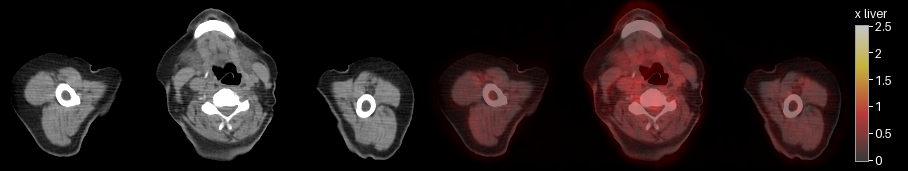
[18F]FDG PET/CT, axial view; left: CT; right: fused PET/CT.
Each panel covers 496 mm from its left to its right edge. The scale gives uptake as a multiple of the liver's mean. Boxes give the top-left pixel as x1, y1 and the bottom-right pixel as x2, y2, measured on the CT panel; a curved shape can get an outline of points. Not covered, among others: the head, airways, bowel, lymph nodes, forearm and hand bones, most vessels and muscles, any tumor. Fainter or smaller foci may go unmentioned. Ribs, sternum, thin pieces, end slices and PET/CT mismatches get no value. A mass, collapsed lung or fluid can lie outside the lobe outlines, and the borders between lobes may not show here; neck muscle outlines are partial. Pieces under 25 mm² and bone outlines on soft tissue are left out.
Level of the middle cervical spine.
| Structure | Location | Uptake |
|---|---|---|
| left humerus | x1=357 y1=94 x2=375 y2=117 | mean uptake 0.3 times the liver's |
| right humerus | x1=56 y1=84 x2=79 y2=106 | mean uptake 0.3 times the liver's |
| cervical vertebrae (parts of two levels) | x1=214 y1=89 x2=233 y2=104 and x1=224 y1=96 x2=248 y2=118 and x1=202 y1=97 x2=221 y2=113 | - |